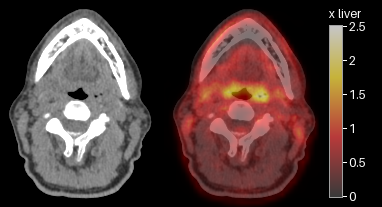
18F-FDG PET/CT, axial view; left: CT; right: fused PET/CT.
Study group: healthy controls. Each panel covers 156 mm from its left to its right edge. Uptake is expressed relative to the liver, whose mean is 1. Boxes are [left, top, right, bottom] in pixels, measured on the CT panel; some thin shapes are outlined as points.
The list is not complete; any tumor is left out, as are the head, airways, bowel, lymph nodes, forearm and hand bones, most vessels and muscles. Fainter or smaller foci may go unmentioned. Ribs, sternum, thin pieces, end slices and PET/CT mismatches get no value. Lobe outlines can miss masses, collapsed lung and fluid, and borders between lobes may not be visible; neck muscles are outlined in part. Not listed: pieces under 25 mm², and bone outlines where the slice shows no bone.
Level of the upper cervical spine.
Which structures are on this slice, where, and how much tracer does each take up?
| Structure | Location | Uptake |
|---|---|---|
| cervical vertebrae (parts of two levels) | [67, 101, 89, 120] and outline 102,115 106,115 109,120 103,122 104,129 98,135 94,135 86,142 79,160 77,158 79,145 74,142 90,129 91,124 101,124 104,121 100,118 and [47, 119, 58, 130] and [94, 119, 101, 123] and [51, 124, 72, 155] | mean uptake 0.4 times the liver's |
Focal uptake at the level of the upper neck, near the midline, in front of the spine, at [59, 84, 104, 101]: peak uptake 2.1 times the liver's mean.